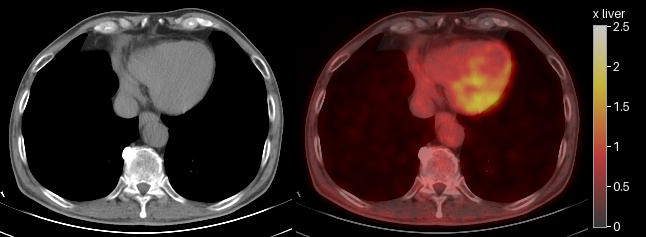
[18F]FDG PET/CT, axial slice; CT on the left, PET fused with CT on the right.
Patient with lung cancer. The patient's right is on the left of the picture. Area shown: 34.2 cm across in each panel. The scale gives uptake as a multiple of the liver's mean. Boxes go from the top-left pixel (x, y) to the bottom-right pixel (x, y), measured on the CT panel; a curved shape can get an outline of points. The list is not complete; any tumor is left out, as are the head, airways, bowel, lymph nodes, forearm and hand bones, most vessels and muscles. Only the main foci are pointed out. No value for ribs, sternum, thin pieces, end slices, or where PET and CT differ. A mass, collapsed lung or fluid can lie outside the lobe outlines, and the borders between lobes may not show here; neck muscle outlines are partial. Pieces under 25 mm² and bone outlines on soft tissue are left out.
The slice passes through the chest.
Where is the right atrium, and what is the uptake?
At (119, 73) to (138, 99); mean uptake 0.8 times the liver's.
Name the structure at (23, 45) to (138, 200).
Right lower lobe, mean uptake 0.2 times the liver's.
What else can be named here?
Left ventricle: (164, 47) to (211, 104); mean uptake 1.1 times the liver's
Left ribs: (253, 58) to (269, 78) and (267, 97) to (274, 120) and (262, 141) to (269, 165) and (161, 177) to (183, 201) and outline (243, 191) (245, 192) (233, 203) (217, 210) (209, 208)
Myocardium: outline (194, 42) (205, 43) (214, 51) (217, 58) (215, 81) (206, 98) (194, 109) (178, 115) (166, 113) (153, 103) (150, 87); mean uptake 1.2 times the liver's
Left deep back muscles: (147, 200) to (195, 218); mean uptake 0.3 times the liver's
Left lower lobe: (162, 68) to (268, 201); mean uptake 0.2 times the liver's
Inferior vena cava: (114, 96) to (137, 118); mean uptake 0.8 times the liver's
Left upper lobe: (211, 32) to (254, 78); mean uptake 0.2 times the liver's
Right ventricle: (128, 40) to (192, 86); mean uptake 0.8 times the liver's
Vertebrae (parts of two levels): (124, 148) to (166, 199) and (137, 197) to (149, 216)
Aorta: (143, 122) to (169, 146); mean uptake 0.8 times the liver's
Right deep back muscles: (93, 199) to (138, 217); mean uptake 0.4 times the liver's
Right ribs: (33, 54) to (52, 71) and (19, 91) to (28, 112) and (19, 137) to (25, 161) and (109, 177) to (124, 197) and (44, 190) to (72, 207)
Right middle lobe: (68, 34) to (86, 46)